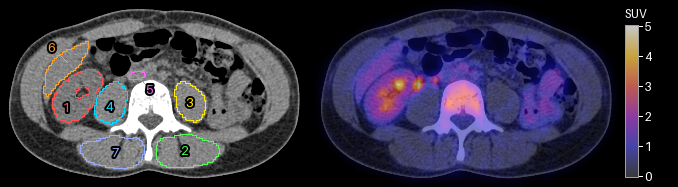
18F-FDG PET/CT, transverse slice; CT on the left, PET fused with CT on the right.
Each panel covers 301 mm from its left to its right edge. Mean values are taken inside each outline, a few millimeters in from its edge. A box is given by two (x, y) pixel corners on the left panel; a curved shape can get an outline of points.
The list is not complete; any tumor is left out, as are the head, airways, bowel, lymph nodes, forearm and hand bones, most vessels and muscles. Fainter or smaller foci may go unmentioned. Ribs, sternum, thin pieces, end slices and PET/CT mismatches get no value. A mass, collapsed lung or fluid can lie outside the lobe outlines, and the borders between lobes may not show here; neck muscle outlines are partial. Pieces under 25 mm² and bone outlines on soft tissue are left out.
Abdomen.
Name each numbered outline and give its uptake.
1: right kidney, mean SUV 2.3
2: left paraspinal muscles, mean SUV 0.5
3: left psoas muscle, mean SUV 0.5
4: right psoas muscle, mean SUV 0.6
5: IVC
6: liver, mean SUV 1.4
7: right paraspinal muscles, mean SUV 0.5
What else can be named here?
Vertebra: outline (147, 80) (153, 80) (168, 90) (171, 113) (189, 130) (157, 130) (149, 140) (151, 158) (144, 159) (147, 140) (142, 129) (124, 132) (111, 128) (126, 121) (132, 90); mean SUV 2.5
Increased uptake in or close to the right kidney lies at (84, 82)-(90, 87) and (104, 81)-(108, 86); highest among them: peak above the display maximum of SUV 5.